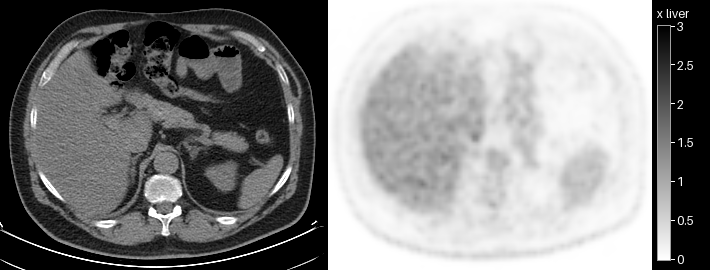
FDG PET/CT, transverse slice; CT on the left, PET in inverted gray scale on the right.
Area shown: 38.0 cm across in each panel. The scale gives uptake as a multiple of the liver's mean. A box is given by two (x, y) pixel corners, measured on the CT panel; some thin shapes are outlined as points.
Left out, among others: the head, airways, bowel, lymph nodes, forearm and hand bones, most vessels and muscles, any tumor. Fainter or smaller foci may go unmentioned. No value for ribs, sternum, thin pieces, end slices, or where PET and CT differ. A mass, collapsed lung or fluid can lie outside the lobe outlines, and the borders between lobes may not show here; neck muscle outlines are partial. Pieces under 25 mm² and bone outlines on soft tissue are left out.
Abdomen.
Left adrenal at (184, 143)-(204, 159). The right adrenal is at (129, 155)-(140, 182). Left kidney at (206, 161)-(236, 191). The liver is at (37, 51)-(152, 214), here 1.0 times the whole liver's mean. Pancreas (148, 99)-(210, 136) and (214, 131)-(248, 152): about 0.4 x liver. Spleen (238, 155)-(282, 207): about 0.7 x liver. The stomach with its contents is at (180, 35)-(213, 69), about 0.3 x liver. Aorta (153, 152)-(178, 173): about 0.8 x liver. IVC, (128, 135)-(147, 152), about 0.7 x liver. Portal or splenic vein at (102, 114)-(123, 128) and (197, 137)-(213, 145). Left paraspinal muscles, (170, 215)-(219, 240), about 0.2 x liver. Right paraspinal muscles, (107, 216)-(160, 241), about 0.3 x liver. Vertebrae (parts of two levels): (154, 176)-(170, 179) and outline (175, 186) (181, 194) (174, 201) (163, 199) (151, 202) (146, 195) (159, 198) (163, 195) (170, 194) and (174, 206)-(179, 210) and outline (178, 210) (180, 213) (168, 222) (167, 235) (162, 234) (162, 222) (149, 214) (149, 212) (153, 212) (165, 216). Right ribs: (41, 72)-(49, 83) and (31, 109)-(35, 126) and (40, 173)-(62, 199) and (96, 221)-(115, 226). The left ribs are at (278, 66)-(287, 82) and (288, 105)-(293, 121) and (273, 168)-(290, 192) and (217, 217)-(236, 223).